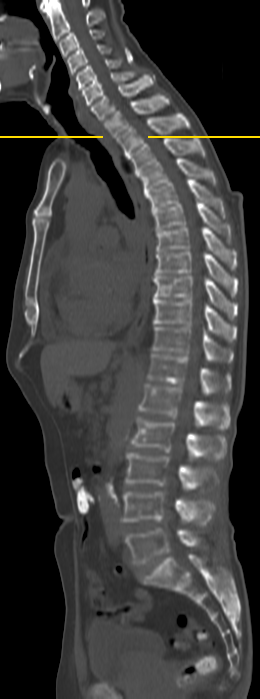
Sagittal CT along the spine; the yellow line, broken over the vertebra, marks the level of the next picture.
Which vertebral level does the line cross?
The slice is at T2.
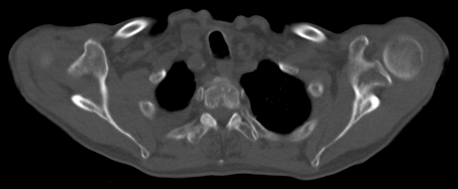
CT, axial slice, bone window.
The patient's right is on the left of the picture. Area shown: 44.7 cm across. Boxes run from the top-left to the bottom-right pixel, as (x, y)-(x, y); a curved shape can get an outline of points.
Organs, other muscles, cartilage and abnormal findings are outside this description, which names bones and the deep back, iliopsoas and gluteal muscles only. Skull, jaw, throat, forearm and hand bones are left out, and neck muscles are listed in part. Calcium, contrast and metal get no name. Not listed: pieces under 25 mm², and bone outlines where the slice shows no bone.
[{"structure": "part of T1", "location": "(212, 77)-(225, 82)"}, {"structure": "T2 vertebra", "location": "(204, 83)-(239, 107)"}, {"structure": "part of T3", "location": "(188, 114)-(216, 142) and (227, 113)-(256, 141)"}, {"structure": "left 1st rib", "location": "(279, 63)-(298, 74)"}, {"structure": "left 2nd rib", "location": "(308, 83)-(321, 96)"}, {"structure": "left 3rd rib", "location": "outline (242, 109) (246, 110) (266, 131) (279, 135) (281, 139) (270, 139) (259, 135) (255, 128) (243, 117) and (286, 120)-(316, 140)"}, {"structure": "right 1st rib", "location": "(149, 69)-(165, 83)"}, {"structure": "right 2nd rib", "location": "(139, 101)-(155, 117) and (196, 88)-(203, 99)"}, {"structure": "right 3rd rib", "location": "(168, 123)-(192, 138)"}, {"structure": "left clavicle", "location": "(292, 24)-(326, 42)"}, {"structure": "right clavicle", "location": "(114, 19)-(148, 39)"}, {"structure": "left humerus", "location": "(382, 35)-(423, 80)"}, {"structure": "right humerus", "location": "(37, 48)-(56, 72)"}, {"structure": "left scapula", "location": "outline (361, 36) (367, 39) (364, 57) (369, 61) (379, 60) (392, 84) (375, 88) (380, 105) (326, 147) (315, 166) (312, 160) (321, 146) (331, 142) (349, 119) (355, 94) (348, 76) (350, 45)"}, {"structure": "right scapula", "location": "outline (89, 38) (100, 43) (106, 58) (104, 83) (109, 92) (109, 111) (118, 125) (146, 148) (148, 155) (145, 158) (132, 140) (70, 100) (71, 95) (78, 93) (95, 100) (98, 95) (97, 82) (90, 73) (78, 77) (66, 74) (67, 67) (83, 53) (84, 42)"}, {"structure": "left deep back muscles", "location": "(226, 134)-(258, 157)"}, {"structure": "right deep back muscles", "location": "(190, 132)-(218, 157)"}]